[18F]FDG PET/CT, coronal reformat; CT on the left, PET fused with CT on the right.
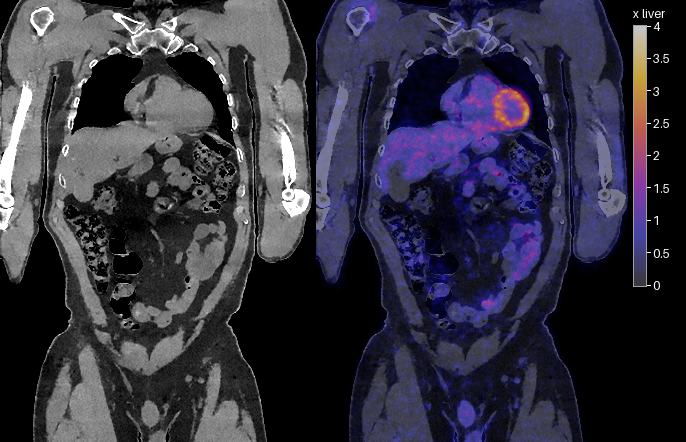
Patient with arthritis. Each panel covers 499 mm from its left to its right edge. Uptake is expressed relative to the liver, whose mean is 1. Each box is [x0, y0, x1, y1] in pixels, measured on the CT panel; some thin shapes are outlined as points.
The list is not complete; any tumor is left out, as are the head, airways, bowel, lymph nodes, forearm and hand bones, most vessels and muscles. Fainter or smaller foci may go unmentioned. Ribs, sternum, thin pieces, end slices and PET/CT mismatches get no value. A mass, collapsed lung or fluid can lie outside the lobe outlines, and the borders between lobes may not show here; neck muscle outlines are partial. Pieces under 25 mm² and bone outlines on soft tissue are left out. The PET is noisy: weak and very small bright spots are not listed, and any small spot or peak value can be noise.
The plane lies in the front part of the trunk.
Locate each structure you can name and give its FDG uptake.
[{"structure": "gallbladder", "location": "[80, 192, 85, 198]"}, {"structure": "liver", "location": "[65, 122, 167, 199]", "uptake": "mean uptake on this slice 0.9 times the whole liver's mean"}, {"structure": "middle lobe of the right lung", "location": "[72, 86, 131, 129]", "uptake": "about 0.2 x liver"}, {"structure": "upper lobe of the left lung", "location": "outline 184,51 193,51 194,54 204,57 209,61 212,69 219,77 221,90 228,102 233,143 224,139 218,130 218,115 208,95 189,83 180,75 177,69 168,63 166,59 168,57 181,54", "uptake": "about 0.2 x liver"}, {"structure": "upper lobe of the right lung", "location": "[82, 54, 141, 86]", "uptake": "about 0.2 x liver"}, {"structure": "stomach with its contents", "location": "[154, 132, 181, 153] and [128, 152, 153, 174]", "uptake": "about 0.9 x liver"}, {"structure": "heart muscle", "location": "[172, 89, 213, 128]", "uptake": "about 2.1 x liver"}, {"structure": "right atrium", "location": "[122, 85, 142, 115]", "uptake": "about 0.9 x liver"}, {"structure": "left ventricle", "location": "[182, 92, 207, 123]", "uptake": "about 1.4 x liver"}, {"structure": "right ventricle", "location": "[143, 76, 187, 130]", "uptake": "about 1.0 x liver"}, {"structure": "left clavicle", "location": "[161, 17, 176, 30]", "uptake": "about 0.3 x liver"}, {"structure": "right clavicle", "location": "[113, 12, 143, 33]", "uptake": "about 0.2 x liver"}, {"structure": "left humerus", "location": "[281, 129, 296, 200]", "uptake": "about 0.2 x liver"}, {"structure": "right humerus", "location": "outline 27,80 31,87 31,96 23,117 22,126 18,132 9,182 13,203 4,206 0,203 2,154 9,143 11,127 19,99 21,98 21,90 and [30, 5, 52, 35]", "uptake": "about 0.3 x liver"}, {"structure": "sternum", "location": "[133, 26, 171, 54]"}, {"structure": "right ribs", "location": "[127, 41, 134, 53] and [107, 47, 119, 54] and [89, 59, 96, 66] and [77, 77, 85, 85] and [73, 97, 78, 106] and [68, 116, 73, 129] and [62, 145, 67, 156] and [59, 174, 64, 186]"}, {"structure": "left ribs", "location": "[170, 36, 182, 53] and [185, 44, 196, 50] and [208, 56, 215, 64] and [219, 74, 225, 83] and [227, 94, 231, 104] and [230, 116, 236, 130] and [236, 149, 242, 160]"}]